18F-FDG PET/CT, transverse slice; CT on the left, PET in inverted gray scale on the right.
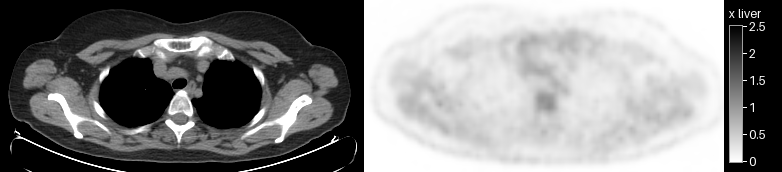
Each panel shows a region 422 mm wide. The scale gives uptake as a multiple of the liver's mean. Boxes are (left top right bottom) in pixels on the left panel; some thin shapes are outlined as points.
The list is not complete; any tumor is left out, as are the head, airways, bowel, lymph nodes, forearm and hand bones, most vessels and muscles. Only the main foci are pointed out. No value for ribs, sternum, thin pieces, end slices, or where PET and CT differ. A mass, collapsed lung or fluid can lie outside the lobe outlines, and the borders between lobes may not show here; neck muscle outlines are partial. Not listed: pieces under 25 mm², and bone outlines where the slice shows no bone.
Chest.
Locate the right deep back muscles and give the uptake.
At (151 126 175 143); mean uptake 0.4 times the liver's.
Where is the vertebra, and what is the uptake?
At (168 92 192 116) and (166 120 193 140); mean uptake 1.0 times the liver's.
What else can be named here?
Left upper lobe: (194 61 260 128); mean uptake 0.2 times the liver's
Sternum: (159 37 203 51)
Left deep back muscles: (183 128 206 144); mean uptake 0.4 times the liver's
Right ribs: (137 51 143 57) and (100 69 108 81) and (95 103 104 117) and (131 126 148 133)
Right scapula: outline 53,92 61,94 74,112 95,119 104,128 92,121 82,120 76,125 81,135 77,137 60,104 48,98
Right upper lobe: (100 59 171 126); mean uptake 0.3 times the liver's
Left scapula: outline 302,94 310,95 311,102 298,110 295,122 282,140 276,140 282,133 281,126 262,126 251,131 282,114; mean uptake 0.5 times the liver's
Left clavicle: (197 45 208 56)
Right clavicle: (155 48 166 58)
Left ribs: (219 51 233 61) and (254 68 263 85) and (251 110 263 125)